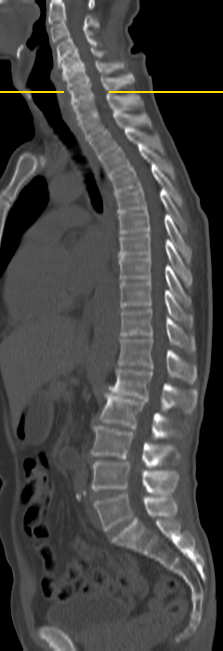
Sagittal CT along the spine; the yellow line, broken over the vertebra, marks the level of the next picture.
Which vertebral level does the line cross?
The line runs through the body of C7.
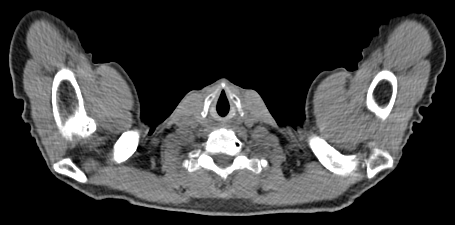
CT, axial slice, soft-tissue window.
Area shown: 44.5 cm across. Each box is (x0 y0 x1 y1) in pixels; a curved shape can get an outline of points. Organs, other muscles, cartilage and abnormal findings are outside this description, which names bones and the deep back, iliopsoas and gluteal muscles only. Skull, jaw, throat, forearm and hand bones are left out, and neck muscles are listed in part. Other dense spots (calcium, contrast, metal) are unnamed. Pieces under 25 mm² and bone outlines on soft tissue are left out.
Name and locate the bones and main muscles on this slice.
[{"structure": "C7 vertebra", "location": "(204 129 241 153) and outline 195,149 200,149 199,157 203,156 204,159 210,160 218,168 224,169 233,163 240,163 240,165 228,173 226,178 222,178 212,168 202,165 198,156 188,155"}, {"structure": "part of T1", "location": "(235 156 260 173) and (187 159 200 170)"}, {"structure": "left clavicle", "location": "(311 138 363 175)"}, {"structure": "right clavicle", "location": "(109 132 137 163)"}, {"structure": "left humerus", "location": "(367 69 396 118)"}, {"structure": "right humerus", "location": "(52 66 95 140)"}, {"structure": "left scapula", "location": "(364 142 391 176)"}, {"structure": "right scapula", "location": "(54 157 85 181)"}, {"structure": "left deep back muscles", "location": "(230 171 257 196)"}, {"structure": "right deep back muscles", "location": "(188 169 215 195)"}]